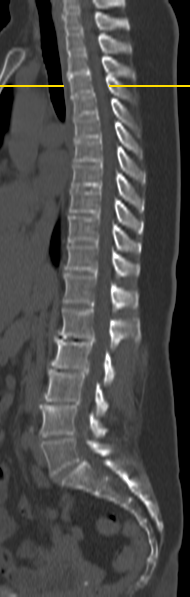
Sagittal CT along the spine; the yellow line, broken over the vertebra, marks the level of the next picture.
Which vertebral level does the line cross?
The slice is at T4.
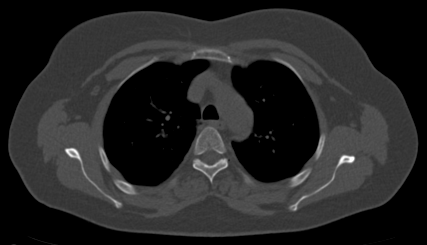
CT, axial slice, bone window.
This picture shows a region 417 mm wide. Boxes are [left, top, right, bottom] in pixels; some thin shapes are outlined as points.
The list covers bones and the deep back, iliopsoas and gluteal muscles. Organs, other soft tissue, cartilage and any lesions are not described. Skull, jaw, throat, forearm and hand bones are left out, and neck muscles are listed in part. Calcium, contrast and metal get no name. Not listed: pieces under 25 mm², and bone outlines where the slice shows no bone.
The T4 vertebra is at [194, 127, 224, 154] and [193, 159, 227, 180]. Left 2nd rib: [276, 59, 300, 77]. Left 3rd rib at [316, 135, 324, 158]. Left 4th rib at [290, 169, 310, 186]. Right 2nd rib at [117, 57, 155, 88]. Right 3rd rib at [99, 147, 109, 171]. Right 4th rib at [114, 179, 136, 194]. The sternum is at [191, 49, 232, 62]. Left scapula at outline 343,154 352,155 354,160 351,163 341,164 333,179 326,186 301,200 296,209 290,209 289,207 302,196 317,189 331,178 338,160. The right scapula is at outline 70,147 77,149 79,152 84,170 89,178 105,193 117,200 121,206 118,207 86,178 79,161 66,153 65,150. Left deep back muscles: [216, 172, 246, 197]. Right deep back muscles at [176, 173, 206, 197].